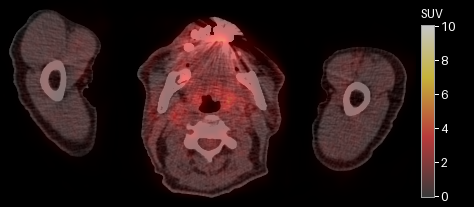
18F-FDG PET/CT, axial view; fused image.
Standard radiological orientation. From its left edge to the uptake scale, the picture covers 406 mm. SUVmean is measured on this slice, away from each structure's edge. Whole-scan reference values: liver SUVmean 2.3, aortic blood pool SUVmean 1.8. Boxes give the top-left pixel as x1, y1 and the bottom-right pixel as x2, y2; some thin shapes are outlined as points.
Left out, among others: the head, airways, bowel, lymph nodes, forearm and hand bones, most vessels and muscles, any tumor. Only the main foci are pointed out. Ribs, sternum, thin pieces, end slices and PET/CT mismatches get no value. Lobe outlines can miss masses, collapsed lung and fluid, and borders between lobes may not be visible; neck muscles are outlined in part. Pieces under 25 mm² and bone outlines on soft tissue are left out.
Level of the upper cervical spine.
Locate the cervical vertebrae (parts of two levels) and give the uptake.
At x1=207 y1=116 x2=217 y2=118 and x1=184 y1=121 x2=236 y2=161; SUVmean 1.6.
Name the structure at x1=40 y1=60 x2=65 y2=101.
Right humerus, SUVmean 0.8.
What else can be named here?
Left humerus: x1=343 y1=82 x2=369 y2=116; SUVmean 0.8
Focal uptake at the level of the upper neck, over 4 cm in front of the spine, near the midline, at x1=206 y1=34 x2=228 y2=45: peak SUV 4.2 in this picture.